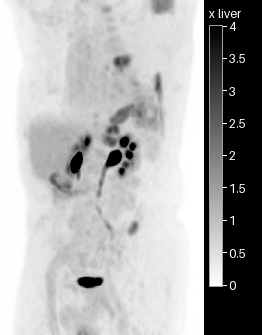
MIP of an FDG PET scan, left anterior oblique view, rotated 35°, shoulders to thighs, in inverted gray scale.
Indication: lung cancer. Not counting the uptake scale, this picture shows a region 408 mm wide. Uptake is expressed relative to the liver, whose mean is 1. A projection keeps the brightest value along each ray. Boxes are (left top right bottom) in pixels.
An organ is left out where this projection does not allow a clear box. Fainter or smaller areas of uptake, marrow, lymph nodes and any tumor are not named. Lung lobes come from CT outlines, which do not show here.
Visible uptake, head to foot:
- Liver: (26 114 106 190); projected value about 1.1 x the liver's mean
- Left kidney: (104 129 144 185); peak above 4 times the liver's mean, the top of the scale
- Right kidney: (60 130 98 190); peak above 4 times the liver's mean, the top of the scale
- Urinary bladder: (74 274 105 290); peak above 4 times the liver's mean, the top of the scale
A focus of increased uptake lies over the spine, at (113 54 132 68); peak uptake 3.1 times the liver's mean. A focus of increased uptake lies over the spine, at (103 124 120 148); peak uptake 3.1 times the liver's mean. An area of increased uptake lies in the chest, left of the midline, covering (152 72 162 100); peak uptake 2.8 times the liver's mean. Focal uptake in the chest, left of the midline, at (109 102 135 125): peak uptake 2.6 times the liver's mean. There is a focus of increased uptake over the left hip bone (peak uptake 2.5 times the liver's mean), at (129 222 137 233). There is a focus of increased uptake in the chest, left of the midline (peak uptake 2.4 times the liver's mean), at (130 94 148 118). At the edge of a vertebra, degenerative change or muscle can take up FDG; infection, inflammation or a tumor can look the same.
Further areas of uptake project over the abdomen or pelvis at (48 173 64 190); peak uptake 2.8 times the liver's mean.